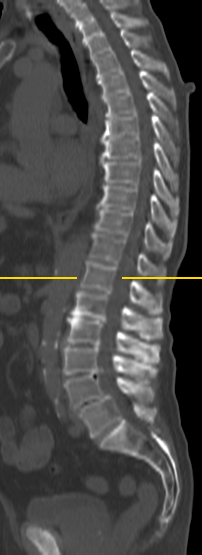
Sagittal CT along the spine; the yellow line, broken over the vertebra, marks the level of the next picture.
The slice is at L1.
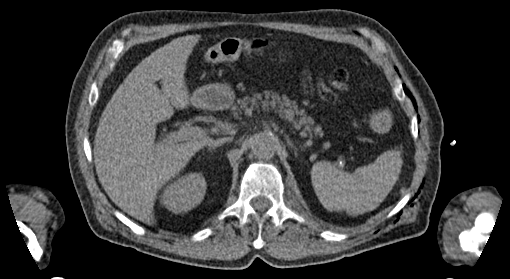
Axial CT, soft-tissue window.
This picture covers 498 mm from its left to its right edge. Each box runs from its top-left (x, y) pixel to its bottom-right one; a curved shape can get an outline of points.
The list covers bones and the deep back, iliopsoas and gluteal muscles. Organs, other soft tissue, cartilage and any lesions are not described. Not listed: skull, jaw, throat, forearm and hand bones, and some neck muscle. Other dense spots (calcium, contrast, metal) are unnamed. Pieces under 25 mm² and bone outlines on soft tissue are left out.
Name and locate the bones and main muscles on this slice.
Anatomy:
- Part of T12: (254, 225) to (263, 248)
- L1 vertebra: (223, 165) to (302, 228)
- Left 9th rib: (395, 83) to (404, 99)
- Left 10th rib: (412, 118) to (416, 137)
- Left 11th rib: (388, 197) to (408, 216)
- Left 12th rib: (320, 232) to (344, 239)
- Right 9th rib: (89, 83) to (97, 105)
- Right 10th rib: (84, 140) to (91, 160)
- Right 11th rib: (113, 210) to (143, 234)
- Right 12th rib: (194, 229) to (211, 239)
- Left humerus: (459, 232) to (464, 242)
- Right humerus: (18, 221) to (41, 259)
- Left deep back muscles: (266, 223) to (325, 256)
- Right deep back muscles: (186, 225) to (250, 256)